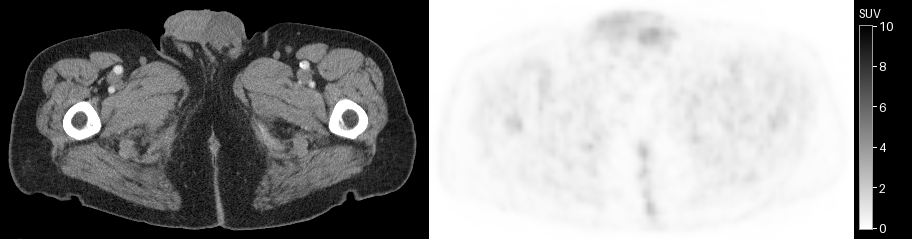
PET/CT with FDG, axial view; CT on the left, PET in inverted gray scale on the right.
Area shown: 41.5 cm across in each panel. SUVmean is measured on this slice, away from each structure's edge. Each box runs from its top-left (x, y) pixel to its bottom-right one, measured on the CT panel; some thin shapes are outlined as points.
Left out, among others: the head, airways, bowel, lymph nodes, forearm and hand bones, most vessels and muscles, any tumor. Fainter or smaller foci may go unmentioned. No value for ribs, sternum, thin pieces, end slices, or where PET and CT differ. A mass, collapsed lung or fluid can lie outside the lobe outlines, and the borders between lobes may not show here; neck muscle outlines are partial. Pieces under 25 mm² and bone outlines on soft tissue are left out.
Level of the upper thighs, below the pelvic bones.
Outlined structures:
- Left gluteus maximus: (259, 147) to (363, 206); SUVmean 0.6
- Right gluteus maximus: (61, 147) to (175, 206); SUVmean 0.6
- Left femur: (328, 99) to (367, 138); SUVmean 1.1
- Right femur: (63, 102) to (100, 139); SUVmean 1.0